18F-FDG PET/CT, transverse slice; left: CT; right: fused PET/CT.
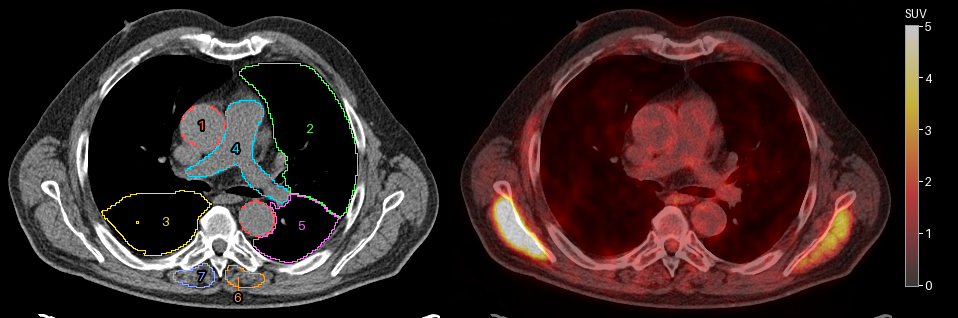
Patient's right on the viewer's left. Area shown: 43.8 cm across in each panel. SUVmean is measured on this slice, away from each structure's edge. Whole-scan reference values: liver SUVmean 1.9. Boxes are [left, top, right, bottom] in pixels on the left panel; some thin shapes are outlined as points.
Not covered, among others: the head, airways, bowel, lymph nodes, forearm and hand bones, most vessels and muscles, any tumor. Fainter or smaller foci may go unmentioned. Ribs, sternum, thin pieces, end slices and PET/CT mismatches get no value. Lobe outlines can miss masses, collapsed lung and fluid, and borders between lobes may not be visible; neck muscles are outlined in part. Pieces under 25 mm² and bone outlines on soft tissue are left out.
Chest.
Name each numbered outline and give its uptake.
1: aorta, SUVmean about 1.2, below the liver
2: left upper lobe, SUVmean about 0.6, well below the liver
3: right lower lobe, SUVmean about 0.6, well below the liver
4: pulmonary artery, SUVmean about 1.1, below the liver
5: left lower lobe, SUVmean about 0.6, well below the liver
6: left deep back muscles, SUVmean about 1.0
7: right deep back muscles, SUVmean about 1.1
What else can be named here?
Right upper lobe: [88, 56, 231, 210]; SUVmean about 0.5, well below the liver
Left scapula: outline 396,192 402,192 401,201 383,215 371,238 332,275 331,272 339,261 372,233 381,216 384,200
Right scapula: outline 46,181 57,184 60,202 69,223 100,253 103,261 99,261 65,222 59,203 42,188
Sternum: [208, 39, 251, 60]
Vertebrae (parts of two levels): [202, 207, 233, 229] and outline 233,225 233,246 253,262 255,270 248,270 223,255 228,242 221,237 210,242 212,255 190,269 183,269 182,265 205,246 206,239 227,236 and [211, 259, 225, 275]; SUVmean about 1.2
Right ribs: outline 135,57 138,57 136,66 131,67 116,81 106,95 99,95 102,86 115,75 116,71 and [78, 134, 87, 184] and outline 99,225 125,250 147,263 158,263 178,253 199,232 202,242 182,263 161,269 139,269 125,264 105,246 96,229
Left ribs: outline 344,99 360,123 364,139 363,150 358,149 356,145 355,134 345,109 and [344, 186, 363, 232] and outline 239,232 258,253 271,261 266,261 258,266 237,243 and [276, 251, 328, 273]
Increased uptake in the chest, right of the midline, next to the right scapula covers [41, 196, 95, 260] (peak over SUV 5, where the scale ends). There is a focus of increased uptake in the chest, left of the midline, next to the left scapula (peak SUV 3.9 in this picture), at [363, 210, 396, 256].